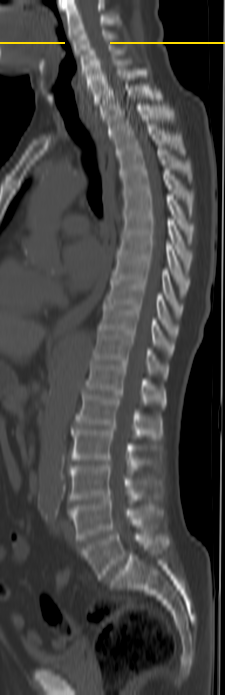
The yellow line on this side view shows where the following axial slice lies.
The line crosses the C3 vertebral body.
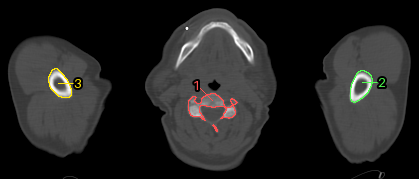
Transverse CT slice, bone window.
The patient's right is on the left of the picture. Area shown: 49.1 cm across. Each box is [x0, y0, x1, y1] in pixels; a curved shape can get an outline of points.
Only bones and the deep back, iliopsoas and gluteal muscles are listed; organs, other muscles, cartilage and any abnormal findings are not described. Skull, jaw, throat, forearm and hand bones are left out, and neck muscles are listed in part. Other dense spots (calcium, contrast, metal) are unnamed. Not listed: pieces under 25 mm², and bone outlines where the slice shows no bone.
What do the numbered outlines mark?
1: C3 vertebra
2: left humerus
3: right humerus